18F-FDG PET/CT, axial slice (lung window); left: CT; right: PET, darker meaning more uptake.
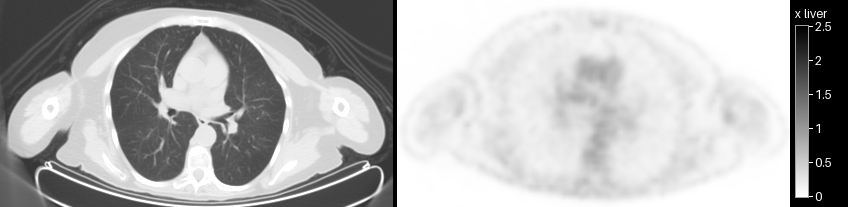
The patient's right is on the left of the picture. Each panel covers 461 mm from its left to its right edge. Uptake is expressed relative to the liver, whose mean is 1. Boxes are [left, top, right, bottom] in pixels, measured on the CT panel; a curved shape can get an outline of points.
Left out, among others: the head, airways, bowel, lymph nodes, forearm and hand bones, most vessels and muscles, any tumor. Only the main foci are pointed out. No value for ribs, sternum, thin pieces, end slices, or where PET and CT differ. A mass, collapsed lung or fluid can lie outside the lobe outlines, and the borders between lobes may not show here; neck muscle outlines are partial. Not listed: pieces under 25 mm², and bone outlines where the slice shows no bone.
Thoracic level.
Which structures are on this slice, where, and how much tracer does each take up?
On this slice:
- Left lower lobe: [209, 121, 280, 184]; mean uptake 0.2 times the liver's
- Right lower lobe: [116, 111, 198, 180]; mean uptake 0.2 times the liver's
- Right middle lobe: [111, 51, 176, 120]; mean uptake 0.2 times the liver's
- Left upper lobe: [203, 26, 285, 133]; mean uptake 0.2 times the liver's
- Right upper lobe: [127, 25, 200, 65] and [113, 119, 130, 129]; mean uptake 0.2 times the liver's
- Aorta: [180, 57, 204, 82] and [195, 125, 215, 146]; mean uptake 0.8 times the liver's
- Pulmonary artery: [205, 59, 224, 87] and [231, 123, 236, 129]; mean uptake 0.7 times the liver's
- Left deep back muscles: [200, 185, 219, 194]
- Right deep back muscles: [180, 185, 192, 192]
- Left humerus: [333, 98, 348, 115]; mean uptake 0.2 times the liver's
- Right humerus: [42, 97, 58, 118]; mean uptake 0.3 times the liver's
- Left scapula: [270, 160, 296, 183]
- Right scapula: [103, 155, 124, 178]
- Sternum: [191, 16, 212, 25]
- Vertebrae (parts of two levels): [174, 148, 211, 188] and [193, 183, 202, 189]
- Right ribs: [115, 50, 126, 65] and [105, 82, 110, 94] and [106, 105, 110, 118] and [112, 130, 118, 148] and outline 185,168 188,173 176,184 162,186 144,183 138,180 133,174 133,172 154,183 168,183 179,178 184,173
- Left ribs: [245, 35, 262, 53] and [277, 76, 285, 88] and [286, 97, 290, 107] and [283, 120, 288, 133] and [270, 145, 279, 166] and [209, 170, 248, 190]